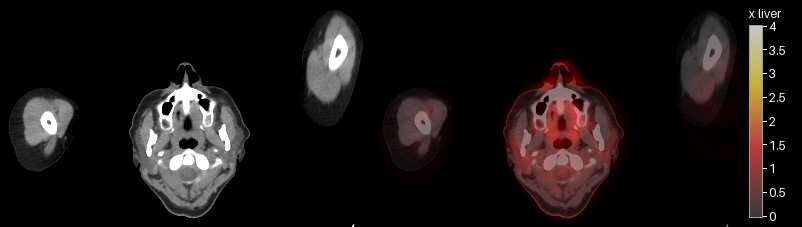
18F-FDG PET/CT, axial slice; CT on the left, PET fused with CT on the right.
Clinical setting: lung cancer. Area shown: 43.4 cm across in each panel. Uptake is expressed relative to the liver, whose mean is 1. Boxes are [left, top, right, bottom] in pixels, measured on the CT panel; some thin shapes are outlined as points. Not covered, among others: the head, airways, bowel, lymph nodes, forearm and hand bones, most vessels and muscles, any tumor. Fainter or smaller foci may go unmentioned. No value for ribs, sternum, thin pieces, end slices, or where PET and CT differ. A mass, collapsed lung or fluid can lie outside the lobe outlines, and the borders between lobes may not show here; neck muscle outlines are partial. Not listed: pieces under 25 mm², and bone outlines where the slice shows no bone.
Level of the upper cervical spine.
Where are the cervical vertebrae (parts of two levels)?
At [170, 154, 182, 169] and [194, 154, 208, 169] and [184, 155, 192, 164] and [214, 159, 220, 165].
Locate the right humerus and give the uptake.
At [41, 112, 56, 134]; mean uptake 0.2 times the liver's.
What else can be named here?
Left humerus: [329, 35, 346, 69]; mean uptake 0.2 times the liver's
There is a focus of increased uptake at the level of the upper neck, over 4 cm in front of the spine (peak uptake 1.5 times the liver's mean), at [197, 110, 201, 120]. There is a focus of increased uptake at the level of the upper neck, left of the midline, in front of the spine (peak uptake 1.5 times the liver's mean), at [198, 131, 202, 137].